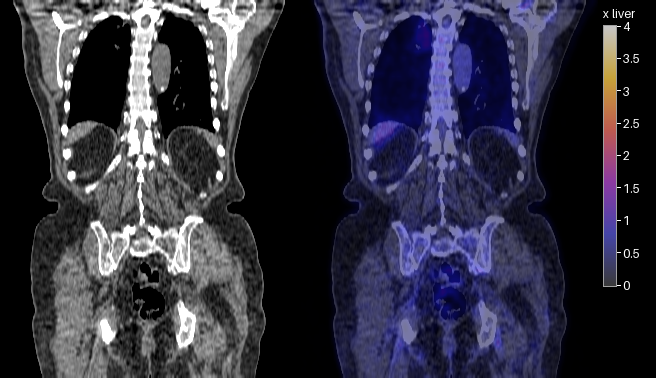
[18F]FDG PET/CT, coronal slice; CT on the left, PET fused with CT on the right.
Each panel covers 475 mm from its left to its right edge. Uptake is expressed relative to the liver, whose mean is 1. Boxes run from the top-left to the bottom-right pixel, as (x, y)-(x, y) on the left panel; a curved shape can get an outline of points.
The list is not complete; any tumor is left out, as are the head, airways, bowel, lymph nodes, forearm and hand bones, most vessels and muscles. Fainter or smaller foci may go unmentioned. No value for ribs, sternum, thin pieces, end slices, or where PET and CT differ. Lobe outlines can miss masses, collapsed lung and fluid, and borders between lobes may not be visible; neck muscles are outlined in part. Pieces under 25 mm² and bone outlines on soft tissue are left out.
The plane lies in the back part of the trunk.
Anatomy and uptake:
Liver: (69, 122)-(94, 143); here 0.9 times the whole liver's mean
Left lower lobe: (158, 56)-(213, 136); mean uptake 0.4 times the liver's
Right lower lobe: (69, 53)-(129, 130); mean uptake 0.4 times the liver's
Left upper lobe: (159, 19)-(207, 77); mean uptake 0.3 times the liver's
Right upper lobe: (80, 16)-(129, 55); mean uptake 0.4 times the liver's
Spleen: (205, 131)-(214, 146)
Aorta: (151, 44)-(170, 90); mean uptake 0.8 times the liver's
Left deep back muscles: (144, 169)-(182, 224) and (154, 0)-(166, 5); mean uptake 0.3 times the liver's
Right deep back muscles: (97, 166)-(136, 230) and (123, 0)-(141, 11); mean uptake 0.3 times the liver's
Left gluteus maximus: (227, 278)-(245, 333) and (223, 359)-(231, 371); mean uptake 0.3 times the liver's
Right gluteus maximus: (52, 247)-(90, 377); mean uptake 0.3 times the liver's
Left gluteus medius: (192, 225)-(237, 286); mean uptake 0.3 times the liver's
Right gluteus medius: (82, 228)-(97, 271); mean uptake 0.3 times the liver's
Left ilium: (175, 216)-(202, 271); mean uptake 0.6 times the liver's
Left hip bone: (176, 300)-(195, 349); mean uptake 0.4 times the liver's
Right ilium: (91, 222)-(112, 274); mean uptake 0.7 times the liver's
Right ischium: (100, 319)-(114, 343); mean uptake 0.3 times the liver's
Sacrum: (110, 231)-(177, 268); mean uptake 0.7 times the liver's
Left clavicle: (201, 0)-(219, 8)
Left humerus: (231, 0)-(255, 24); mean uptake 0.2 times the liver's
Left scapula: outline (209, 6) (227, 6) (233, 18) (237, 22) (242, 22) (243, 25) (236, 37) (235, 58) (227, 75) (227, 108) (222, 108) (222, 100) (225, 99) (227, 37) (224, 28) (220, 24) (214, 24) (208, 18); mean uptake 0.4 times the liver's
Right scapula: outline (53, 9) (58, 12) (64, 25) (71, 25) (72, 22) (77, 25) (79, 22) (79, 27) (67, 27) (60, 37) (58, 71) (62, 81) (61, 86) (59, 86) (57, 77) (59, 28) (56, 27) (53, 21); mean uptake 0.4 times the liver's
Vertebrae (parts of 17 levels): (143, 0)-(152, 8) and (162, 6)-(168, 8) and (135, 9)-(160, 15) and outline (132, 16) (140, 16) (140, 28) (148, 28) (151, 24) (151, 16) (157, 16) (156, 21) (153, 22) (153, 33) (149, 33) (148, 30) (137, 30) (137, 22) (134, 18) (132, 18) and (132, 34)-(152, 46) and (131, 47)-(150, 58) and (130, 59)-(147, 71) and (129, 72)-(147, 86) and (129, 87)-(150, 99) and (129, 100)-(150, 115) and (131, 116)-(137, 127) and (144, 116)-(150, 127) and (128, 131)-(139, 152) and (143, 131)-(152, 152) and (128, 147)-(131, 155) and (150, 147)-(157, 155) and (136, 156)-(145, 168) and (148, 162)-(150, 168) and (127, 162)-(129, 165) and (151, 162)-(154, 168) and (138, 172)-(142, 180) and (138, 184)-(140, 196) and (140, 200)-(142, 211) and (140, 216)-(144, 224) and (130, 225)-(135, 227) and (147, 225)-(153, 227); mean uptake 0.8 times the liver's
Right ribs: (94, 12)-(107, 21) and (116, 12)-(129, 18) and (132, 28)-(134, 33) and (79, 31)-(86, 40) and (73, 47)-(78, 55) and (67, 66)-(71, 74) and (65, 81)-(69, 90) and (64, 100)-(68, 111) and (124, 112)-(128, 124) and (61, 125)-(66, 136) and (121, 134)-(126, 140) and (63, 150)-(69, 158) and (108, 156)-(120, 171) and (68, 172)-(74, 180) and (86, 184)-(95, 193)
Left ribs: (174, 6)-(190, 15) and (158, 16)-(162, 24) and (199, 25)-(206, 33) and (206, 41)-(212, 49) and (208, 56)-(213, 65) and (210, 69)-(215, 77) and (211, 81)-(216, 93) and (211, 100)-(215, 108) and (151, 109)-(156, 121) and (214, 119)-(218, 130) and (154, 131)-(158, 136) and (218, 147)-(224, 155) and (162, 153)-(168, 161) and (217, 172)-(221, 180) and (200, 194)-(205, 196)